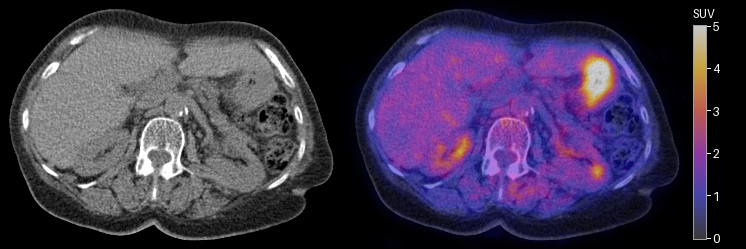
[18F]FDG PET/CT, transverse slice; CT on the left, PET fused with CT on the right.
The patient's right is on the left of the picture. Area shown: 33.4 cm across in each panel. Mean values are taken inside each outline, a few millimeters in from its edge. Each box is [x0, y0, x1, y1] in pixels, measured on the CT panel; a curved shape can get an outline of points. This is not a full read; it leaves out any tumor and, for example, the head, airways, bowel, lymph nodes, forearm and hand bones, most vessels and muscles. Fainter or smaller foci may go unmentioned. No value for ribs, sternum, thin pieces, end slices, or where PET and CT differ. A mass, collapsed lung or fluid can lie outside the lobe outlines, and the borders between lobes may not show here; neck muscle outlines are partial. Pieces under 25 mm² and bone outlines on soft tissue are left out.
Abdomen.
[{"structure": "left kidney", "location": "[206, 139, 264, 192]", "uptake": "mean SUV 2.0"}, {"structure": "right kidney", "location": "[76, 131, 127, 175]", "uptake": "mean SUV 2.3"}, {"structure": "liver", "location": "[31, 36, 178, 167] and [179, 43, 272, 76]", "uptake": "mean SUV 1.8"}, {"structure": "pancreas", "location": "outline 191,79 205,80 215,86 219,112 247,134 255,145 231,138 219,130 203,107 205,94 189,84", "uptake": "mean SUV 1.5"}, {"structure": "stomach with its contents", "location": "[231, 68, 276, 109]", "uptake": "mean SUV 4.2; within 1 cm of its outline or inside it: peak above the display maximum of SUV 5"}, {"structure": "aorta", "location": "[165, 93, 185, 115]", "uptake": "mean SUV 1.6"}, {"structure": "IVC", "location": "[136, 90, 162, 107]", "uptake": "mean SUV 1.3"}, {"structure": "portal or splenic vein", "location": "[156, 76, 175, 85] and [196, 93, 204, 102]"}, {"structure": "left paraspinal muscles", "location": "[162, 176, 218, 215]", "uptake": "mean SUV 1.7"}, {"structure": "right paraspinal muscles", "location": "[83, 173, 148, 212]", "uptake": "mean SUV 1.2"}, {"structure": "left psoas muscle", "location": "[188, 137, 196, 159]"}, {"structure": "right psoas muscle", "location": "[126, 133, 135, 153]"}, {"structure": "vertebrae (parts of two levels)", "location": "[136, 117, 192, 176] and [143, 165, 152, 173] and [162, 168, 168, 178]", "uptake": "mean SUV 1.9"}, {"structure": "right ribs", "location": "[43, 62, 58, 76] and [23, 110, 27, 127] and [42, 165, 56, 175] and [79, 182, 95, 187]"}, {"structure": "left ribs", "location": "[280, 68, 293, 85] and [294, 106, 301, 121] and [300, 140, 304, 156] and [270, 174, 287, 187]"}]